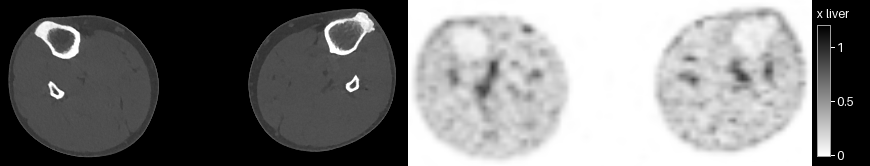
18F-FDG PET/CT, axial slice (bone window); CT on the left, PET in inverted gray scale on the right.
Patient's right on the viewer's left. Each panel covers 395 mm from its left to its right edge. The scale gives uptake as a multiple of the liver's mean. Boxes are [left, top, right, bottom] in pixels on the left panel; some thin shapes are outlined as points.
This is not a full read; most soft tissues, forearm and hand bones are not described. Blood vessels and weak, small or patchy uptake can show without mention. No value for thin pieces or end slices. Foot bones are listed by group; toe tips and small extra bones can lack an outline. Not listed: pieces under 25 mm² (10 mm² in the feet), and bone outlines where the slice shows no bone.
The slice passes through the lower legs.
| Structure | Location | Uptake |
|---|---|---|
| left fibula | [345, 76, 358, 92] | - |
| right fibula | [47, 80, 63, 99] | - |
| left tibia | [324, 11, 374, 55] | mean uptake 0.1 times the liver's |
| right tibia | [35, 20, 80, 59] | mean uptake 0.1 times the liver's |